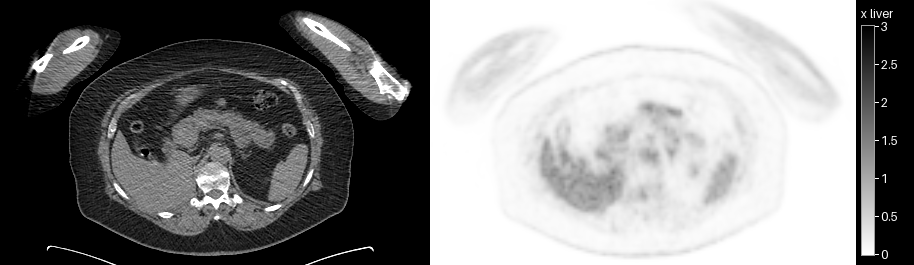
[18F]FDG PET/CT, transverse slice; CT on the left, PET in inverted gray scale on the right.
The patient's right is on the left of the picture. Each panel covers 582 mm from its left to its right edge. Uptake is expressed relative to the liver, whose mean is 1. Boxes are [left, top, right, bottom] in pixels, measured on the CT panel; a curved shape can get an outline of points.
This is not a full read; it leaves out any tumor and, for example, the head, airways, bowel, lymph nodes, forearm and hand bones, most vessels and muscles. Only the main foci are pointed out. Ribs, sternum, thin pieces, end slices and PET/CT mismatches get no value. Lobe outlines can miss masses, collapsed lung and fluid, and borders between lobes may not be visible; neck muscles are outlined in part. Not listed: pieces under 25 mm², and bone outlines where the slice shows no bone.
Abdomen.
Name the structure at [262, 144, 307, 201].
Spleen, about 0.7 x liver.
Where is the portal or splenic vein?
At [206, 125, 227, 134] and [190, 135, 196, 145].
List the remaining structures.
Right paraspinal muscles: [167, 207, 213, 232]; about 0.2 x liver
Aorta: [209, 146, 229, 164]; about 0.9 x liver
Pancreas: [174, 108, 273, 147]; about 0.6 x liver
Liver: [111, 132, 193, 210]; mean uptake on this slice 1.0 times the whole liver's mean
Right ribs: [108, 125, 114, 136] and [114, 183, 127, 197] and [191, 198, 198, 204] and [158, 212, 172, 217]
Left ribs: [307, 121, 314, 136] and [304, 169, 313, 185] and [233, 195, 241, 202] and [265, 205, 280, 210]
Vertebra: [196, 172, 235, 208]; about 0.4 x liver
Left paraspinal muscles: [221, 205, 265, 228]; about 0.2 x liver
IVC: [190, 156, 198, 164]
Stomach with its contents: [170, 85, 210, 120]; about 0.1 x liver